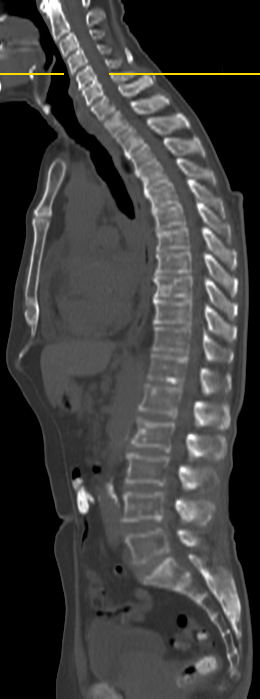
Sagittal CT along the spine; the yellow line, broken over the vertebra, marks the level of the next picture.
The slice is at C5.
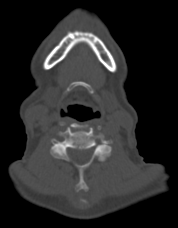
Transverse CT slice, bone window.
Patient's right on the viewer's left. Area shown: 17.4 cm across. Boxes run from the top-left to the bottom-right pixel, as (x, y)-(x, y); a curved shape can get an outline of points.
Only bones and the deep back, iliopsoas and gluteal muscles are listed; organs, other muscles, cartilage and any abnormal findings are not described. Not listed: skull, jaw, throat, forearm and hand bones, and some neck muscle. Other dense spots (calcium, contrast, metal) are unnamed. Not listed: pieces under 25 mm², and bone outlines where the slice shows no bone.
On this slice:
- C5 vertebra: (50, 127)-(112, 160)
- Part of C6: (93, 144)-(110, 160) and (76, 163)-(89, 191)
- Left deep back muscles (part): (89, 170)-(109, 192)
- Right deep back muscles (part): (50, 171)-(68, 189)